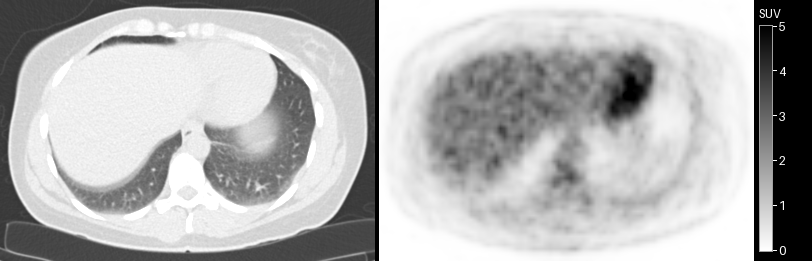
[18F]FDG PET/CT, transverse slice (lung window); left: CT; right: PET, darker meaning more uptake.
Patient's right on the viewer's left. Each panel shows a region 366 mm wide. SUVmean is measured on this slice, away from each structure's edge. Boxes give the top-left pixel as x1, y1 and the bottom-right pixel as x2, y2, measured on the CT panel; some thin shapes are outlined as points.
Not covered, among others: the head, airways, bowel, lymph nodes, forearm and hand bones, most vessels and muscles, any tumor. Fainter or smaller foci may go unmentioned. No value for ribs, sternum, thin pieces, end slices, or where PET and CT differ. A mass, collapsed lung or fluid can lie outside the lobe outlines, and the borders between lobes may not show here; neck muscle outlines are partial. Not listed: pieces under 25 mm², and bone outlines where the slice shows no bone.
Level of the lung bases and upper abdomen.
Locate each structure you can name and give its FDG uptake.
| Structure | Location | Uptake |
|---|---|---|
| liver | x1=50 y1=46 x2=200 y2=182 | SUVmean about 2.5 |
| left lower lobe | x1=203 y1=93 x2=314 y2=204 | SUVmean about 0.7 |
| right lower lobe | outline 178,131 182,142 169,159 162,190 151,202 134,212 101,213 89,209 59,176 53,159 55,157 58,165 78,182 108,185 139,168 158,143 | SUVmean about 0.8 |
| right middle lobe | x1=90 y1=36 x2=175 y2=52 | - |
| left upper lobe | x1=272 y1=56 x2=309 y2=96 | - |
| myocardium | x1=216 y1=53 x2=274 y2=119 | SUVmean about 3.4 |
| left ventricle | x1=236 y1=57 x2=266 y2=96 | SUVmean about 3.9 |
| right ventricle | x1=200 y1=45 x2=246 y2=82 | SUVmean about 2.0 |
| aorta | x1=187 y1=134 x2=209 y2=158 | SUVmean about 1.9 |
| inferior vena cava | x1=158 y1=116 x2=182 y2=135 | SUVmean about 2.0 |
| left deep back muscles | x1=193 y1=208 x2=243 y2=233 | SUVmean about 0.9 |
| right deep back muscles | x1=136 y1=208 x2=185 y2=238 | SUVmean about 1.0 |
| vertebrae (parts of two levels) | x1=156 y1=154 x2=217 y2=212 and x1=187 y1=213 x2=192 y2=230 | SUVmean about 2.5 |
| right ribs | x1=52 y1=62 x2=71 y2=85 and x1=41 y1=116 x2=46 y2=138 and x1=49 y1=156 x2=57 y2=178 and x1=73 y1=200 x2=105 y2=219 and x1=126 y1=206 x2=151 y2=218 | - |
| left ribs | x1=255 y1=37 x2=283 y2=58 and x1=303 y1=71 x2=316 y2=90 and x1=315 y1=105 x2=322 y2=125 and x1=307 y1=142 x2=314 y2=165 and x1=205 y1=183 x2=243 y2=211 and x1=270 y1=185 x2=296 y2=209 | - |